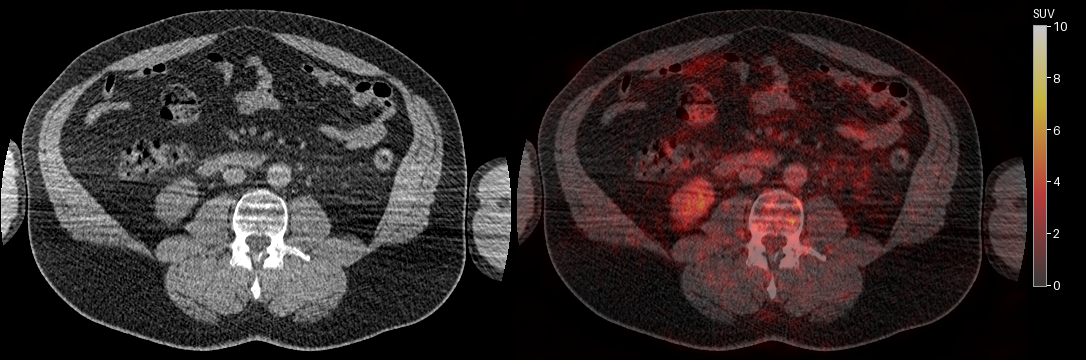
18F-FDG PET/CT, transverse slice; CT on the left, PET fused with CT on the right.
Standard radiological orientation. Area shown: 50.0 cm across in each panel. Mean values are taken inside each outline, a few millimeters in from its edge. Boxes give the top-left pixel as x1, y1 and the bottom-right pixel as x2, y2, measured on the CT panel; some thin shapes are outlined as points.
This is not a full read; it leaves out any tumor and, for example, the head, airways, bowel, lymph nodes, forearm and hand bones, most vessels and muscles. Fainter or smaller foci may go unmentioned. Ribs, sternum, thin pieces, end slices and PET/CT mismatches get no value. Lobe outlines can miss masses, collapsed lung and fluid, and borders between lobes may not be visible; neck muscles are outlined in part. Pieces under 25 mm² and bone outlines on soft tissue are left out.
Abdominal level.
The right kidney is at x1=157 y1=178 x2=196 y2=221, mean SUV 3.6. The aorta is at x1=268 y1=163 x2=291 y2=187, mean SUV 2.2. IVC x1=223 y1=168 x2=245 y2=184: mean SUV 1.7. The left paraspinal muscles are at x1=264 y1=257 x2=340 y2=316, mean SUV 0.8. Right paraspinal muscles, x1=171 y1=257 x2=250 y2=316, mean SUV 0.7. Left psoas muscle x1=291 y1=197 x2=328 y2=245: mean SUV 1.1. Right psoas muscle x1=189 y1=194 x2=230 y2=245: mean SUV 1.1. Vertebrae (parts of two levels), x1=229 y1=189 x2=308 y2=267 and x1=240 y1=255 x2=250 y2=267 and x1=264 y1=255 x2=274 y2=265 and x1=251 y1=282 x2=259 y2=296, mean SUV 2.5.
Increased uptake in or close to the right kidney lies at x1=170 y1=198 x2=175 y2=207 and x1=179 y1=190 x2=189 y2=209; brightest of these: SUV up to 5.3 here.